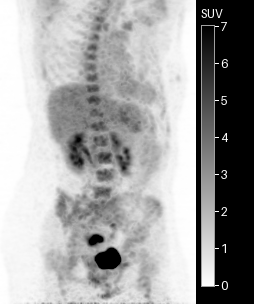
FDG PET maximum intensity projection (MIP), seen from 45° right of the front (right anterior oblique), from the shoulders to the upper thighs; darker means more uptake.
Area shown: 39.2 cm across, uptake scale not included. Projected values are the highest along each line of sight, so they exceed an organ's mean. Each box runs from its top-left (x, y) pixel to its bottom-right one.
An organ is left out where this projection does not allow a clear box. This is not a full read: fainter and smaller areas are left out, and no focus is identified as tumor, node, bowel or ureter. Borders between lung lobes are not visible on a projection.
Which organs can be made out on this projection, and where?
The right kidney is at (59, 125) to (95, 175), peak above the display maximum of SUV 7. Left kidney, (103, 123) to (135, 178), SUV up to 6.5 here. The bladder is at (91, 246) to (127, 273), peak above the display maximum of SUV 7.
Further areas of uptake project over the abdomen or pelvis at (85, 233) to (104, 246) and (90, 276) to (100, 283); highest among them: peak above the display maximum of SUV 7.